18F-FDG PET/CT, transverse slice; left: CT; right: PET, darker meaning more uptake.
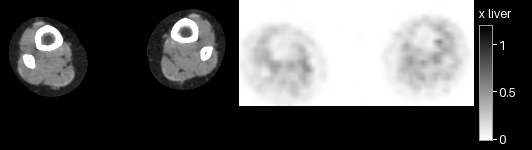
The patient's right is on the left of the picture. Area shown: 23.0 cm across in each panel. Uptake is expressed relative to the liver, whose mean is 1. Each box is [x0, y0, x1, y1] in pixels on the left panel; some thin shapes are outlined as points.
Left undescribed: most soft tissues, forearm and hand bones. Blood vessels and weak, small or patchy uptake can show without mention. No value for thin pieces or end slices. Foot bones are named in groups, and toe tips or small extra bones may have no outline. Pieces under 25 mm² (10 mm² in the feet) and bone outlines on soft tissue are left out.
Lower legs.
[{"structure": "left fibula", "location": "[200, 46, 211, 60]"}, {"structure": "right fibula", "location": "[23, 54, 34, 68]"}, {"structure": "left tibia", "location": "[171, 18, 197, 43]", "uptake": "mean uptake 0.1 times the liver's"}, {"structure": "right tibia", "location": "[35, 25, 62, 50]", "uptake": "mean uptake 0.1 times the liver's"}]